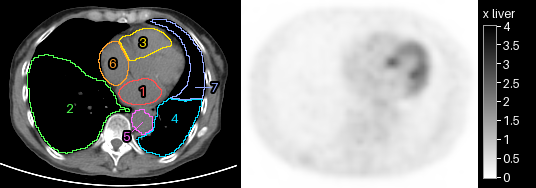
18F-FDG PET/CT, axial view; left: CT; right: PET, darker meaning more uptake.
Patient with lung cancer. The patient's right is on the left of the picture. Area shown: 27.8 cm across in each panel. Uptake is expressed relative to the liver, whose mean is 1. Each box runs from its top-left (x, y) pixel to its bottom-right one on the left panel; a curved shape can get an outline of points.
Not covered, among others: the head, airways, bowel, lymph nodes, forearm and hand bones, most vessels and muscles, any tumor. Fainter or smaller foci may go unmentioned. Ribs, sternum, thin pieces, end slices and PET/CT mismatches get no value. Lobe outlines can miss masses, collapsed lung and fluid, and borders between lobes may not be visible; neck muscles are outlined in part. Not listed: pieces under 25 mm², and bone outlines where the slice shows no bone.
Thoracic level.
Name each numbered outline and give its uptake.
1: left atrium, mean uptake 0.8 times the liver's
2: right lower lobe, mean uptake 0.2 times the liver's
3: right ventricle, mean uptake 0.8 times the liver's
4: left lower lobe, mean uptake 0.3 times the liver's
5: aorta, mean uptake 0.7 times the liver's
6: right atrium, mean uptake 0.7 times the liver's
7: left upper lobe, mean uptake 0.2 times the liver's
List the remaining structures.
Right middle lobe: (34, 18) to (126, 79); mean uptake 0.2 times the liver's
Myocardium: outline (171, 46) (183, 54) (184, 65) (178, 81) (168, 92) (163, 93) (162, 90) (175, 71) (176, 59) (169, 56) (158, 63) (151, 63) (144, 58); peak uptake 2.5 times the liver's mean
Left ventricle: (138, 57) to (175, 89); mean uptake 1.0 times the liver's
Left deep back muscles: (120, 155) to (152, 171); mean uptake 0.5 times the liver's
Right deep back muscles: (77, 153) to (111, 168); mean uptake 0.5 times the liver's
Left scapula: (198, 128) to (205, 135)
Sternum: (117, 14) to (130, 21)
Vertebrae (parts of two levels): (103, 114) to (130, 149) and (102, 146) to (124, 163); mean uptake 0.7 times the liver's
Right ribs: (36, 29) to (52, 43) and (22, 62) to (28, 75) and (23, 86) to (26, 101) and (28, 111) to (33, 126) and (99, 135) to (102, 142) and (47, 147) to (63, 159)
Left ribs: (192, 35) to (204, 52) and (205, 71) to (210, 86) and (201, 98) to (206, 113) and (187, 124) to (197, 143) and (130, 138) to (140, 151) and (158, 154) to (175, 162)